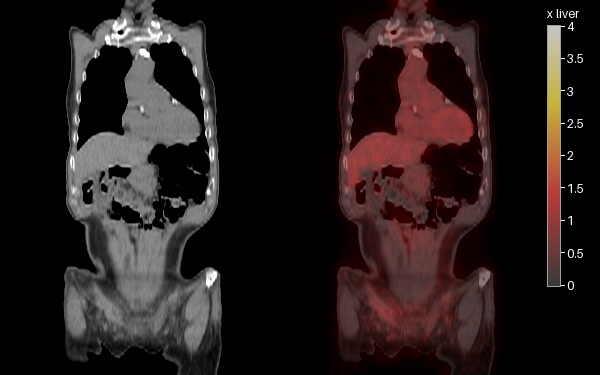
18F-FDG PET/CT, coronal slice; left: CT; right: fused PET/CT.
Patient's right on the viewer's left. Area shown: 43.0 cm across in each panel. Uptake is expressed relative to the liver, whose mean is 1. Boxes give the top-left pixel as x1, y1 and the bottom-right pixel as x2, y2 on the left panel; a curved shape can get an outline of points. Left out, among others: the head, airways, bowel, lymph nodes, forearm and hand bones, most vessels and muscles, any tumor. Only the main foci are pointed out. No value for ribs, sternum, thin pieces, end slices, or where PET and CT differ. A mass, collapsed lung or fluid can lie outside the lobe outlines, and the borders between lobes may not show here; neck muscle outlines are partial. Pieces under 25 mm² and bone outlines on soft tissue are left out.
The plane lies in the front part of the trunk.
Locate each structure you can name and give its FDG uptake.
Liver, x1=74 y1=131 x2=154 y2=186, here 0.9 times the whole liver's mean. Right middle lobe x1=78 y1=97 x2=126 y2=143: mean uptake 0.2 times the liver's. The left upper lobe is at x1=150 y1=44 x2=203 y2=124 and x1=199 y1=134 x2=206 y2=143, mean uptake 0.2 times the liver's. The right upper lobe is at x1=81 y1=47 x2=131 y2=96, mean uptake 0.2 times the liver's. Pancreas at x1=128 y1=169 x2=153 y2=183. Stomach: x1=146 y1=184 x2=152 y2=193. The myocardium is at outline 176,103 178,106 190,109 199,125 199,133 188,143 173,143 163,133 160,124 162,109 165,109 166,106 175,106, mean uptake 1.0 times the liver's. The right atrium is at x1=120 y1=100 x2=142 y2=133, mean uptake 0.8 times the liver's. Left ventricle x1=169 y1=109 x2=195 y2=140: mean uptake 0.8 times the liver's. Right ventricle, x1=135 y1=97 x2=171 y2=143, mean uptake 0.8 times the liver's. Aorta, x1=125 y1=56 x2=154 y2=108, mean uptake 0.7 times the liver's. The pulmonary artery is at x1=150 y1=81 x2=167 y2=96, mean uptake 0.7 times the liver's. The left iliopsoas is at x1=186 y1=287 x2=203 y2=321. Right iliopsoas at x1=75 y1=300 x2=82 y2=311. Left ilium: x1=206 y1=269 x2=216 y2=286. Left clavicle: x1=152 y1=22 x2=159 y2=30. The right clavicle is at x1=114 y1=19 x2=126 y2=33. Sternum: x1=117 y1=28 x2=158 y2=46. Right ribs at x1=95 y1=50 x2=99 y2=58 and x1=83 y1=72 x2=85 y2=80 and x1=77 y1=94 x2=80 y2=102 and x1=75 y1=116 x2=79 y2=124 and x1=73 y1=134 x2=77 y2=143 and x1=70 y1=156 x2=73 y2=168 and x1=72 y1=187 x2=73 y2=193. Left ribs: x1=182 y1=47 x2=185 y2=55 and x1=192 y1=69 x2=196 y2=74 and x1=201 y1=91 x2=203 y2=99 and x1=204 y1=109 x2=207 y2=121 and x1=205 y1=128 x2=210 y2=136 and x1=210 y1=147 x2=213 y2=161 and x1=207 y1=178 x2=213 y2=193.